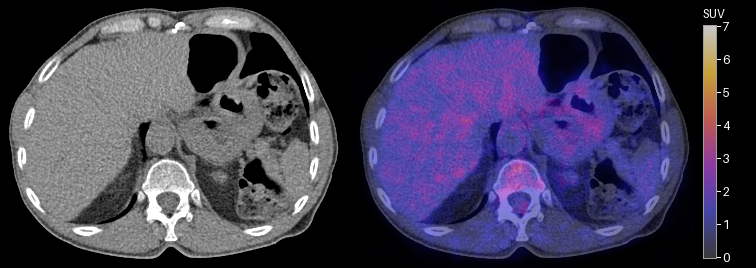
FDG PET/CT, axial view; left: CT; right: fused PET/CT.
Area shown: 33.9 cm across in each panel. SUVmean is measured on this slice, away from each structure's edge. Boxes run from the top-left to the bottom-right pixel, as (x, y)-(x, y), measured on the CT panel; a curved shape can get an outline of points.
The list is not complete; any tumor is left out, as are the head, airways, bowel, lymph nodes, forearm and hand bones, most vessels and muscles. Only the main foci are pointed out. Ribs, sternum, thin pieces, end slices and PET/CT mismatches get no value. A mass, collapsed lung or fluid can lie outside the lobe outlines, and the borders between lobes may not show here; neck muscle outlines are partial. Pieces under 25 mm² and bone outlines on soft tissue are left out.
Lower chest and upper abdomen.
The liver is at (28, 33)-(196, 220), SUVmean 1.9. Left lower lobe at (242, 59)-(264, 75) and (288, 69)-(307, 108). The right lower lobe is at (142, 124)-(147, 140) and (120, 196)-(134, 215). The left upper lobe is at (246, 33)-(293, 72), SUVmean 0.2, well below the liver. Spleen (272, 138)-(307, 206) and (212, 172)-(227, 181): SUVmean 1.3, below the liver. Stomach, (180, 33)-(262, 161), SUVmean 1.3, below the liver. The aorta is at (146, 122)-(174, 154), SUVmean 1.4, below the liver. Inferior vena cava at (138, 109)-(150, 117). Left deep back muscles, (177, 215)-(239, 248), SUVmean 0.9. Right deep back muscles (106, 216)-(164, 246): SUVmean 1.1. The sternum is at (174, 23)-(182, 31). Vertebrae (parts of two levels), (143, 159)-(193, 214) and outline (178, 212) (185, 212) (185, 215) (178, 217) (174, 223) (173, 232) (176, 238) (166, 240) (168, 229) (161, 220) (149, 218) (148, 215) (161, 213) (166, 218) (171, 218), SUVmean 2.4. Right ribs at (39, 61)-(57, 81) and (25, 109)-(33, 127) and (18, 149)-(25, 166) and (28, 189)-(41, 210) and (139, 193)-(143, 199) and (75, 227)-(101, 234). Left ribs: (302, 75)-(312, 101) and (311, 122)-(318, 143) and (311, 159)-(316, 177) and (192, 190)-(199, 202) and (295, 196)-(306, 211) and (245, 226)-(270, 235).